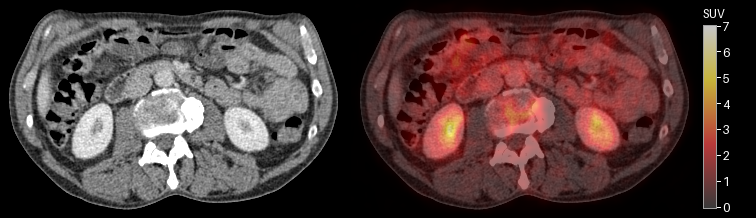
18F-FDG PET/CT, axial view; left: CT; right: fused PET/CT.
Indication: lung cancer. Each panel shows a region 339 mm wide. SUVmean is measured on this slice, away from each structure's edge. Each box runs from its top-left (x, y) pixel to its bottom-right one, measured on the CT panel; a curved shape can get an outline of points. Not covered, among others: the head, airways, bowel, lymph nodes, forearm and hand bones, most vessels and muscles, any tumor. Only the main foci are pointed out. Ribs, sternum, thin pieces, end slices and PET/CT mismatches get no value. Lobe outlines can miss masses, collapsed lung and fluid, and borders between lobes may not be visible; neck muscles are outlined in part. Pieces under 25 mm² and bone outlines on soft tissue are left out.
Abdominal level.
Left kidney, (225, 106) to (268, 150), mean SUV 3.0. Right kidney (72, 103) to (113, 158): mean SUV 2.9. Liver: (37, 70) to (51, 115). Aorta, (154, 71) to (173, 85), mean SUV 1.9. IVC (128, 77) to (151, 96): mean SUV 1.9. Left paraspinal muscles, (178, 151) to (251, 193), mean SUV 0.6. Right paraspinal muscles, (86, 165) to (164, 198), mean SUV 0.6. Left psoas muscle (201, 100) to (224, 141): mean SUV 0.7. Right psoas muscle (115, 108) to (134, 153): mean SUV 0.8. The vertebrae (parts of two levels) are at (146, 123) to (184, 136) and (174, 136) to (191, 156) and (138, 142) to (154, 164) and outline (174, 146) (182, 151) (182, 155) (171, 163) (177, 182) (176, 186) (171, 187) (168, 182) (168, 163) (163, 164) (151, 159) (155, 150) (164, 153) (168, 159). Right rib: (28, 116) to (31, 125). Left ribs at (312, 80) to (321, 95) and (309, 125) to (316, 138).
Increased uptake in or close to the left kidney lies at (242, 118) to (249, 129); SUV up to 4.7 here. On PET there is increased uptake at (93, 120) to (106, 139), in or next to the right kidney (SUV up to 5.9 here).